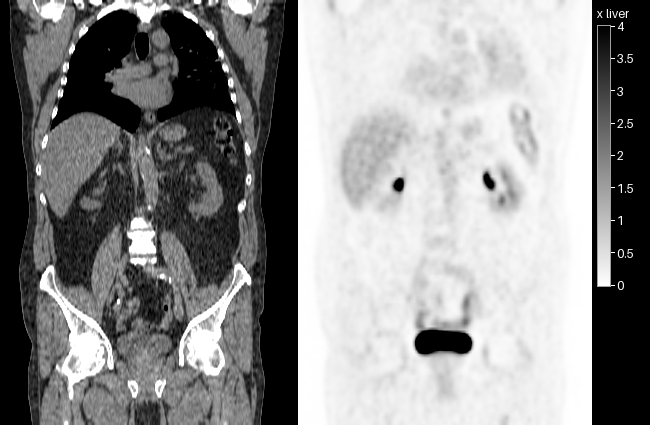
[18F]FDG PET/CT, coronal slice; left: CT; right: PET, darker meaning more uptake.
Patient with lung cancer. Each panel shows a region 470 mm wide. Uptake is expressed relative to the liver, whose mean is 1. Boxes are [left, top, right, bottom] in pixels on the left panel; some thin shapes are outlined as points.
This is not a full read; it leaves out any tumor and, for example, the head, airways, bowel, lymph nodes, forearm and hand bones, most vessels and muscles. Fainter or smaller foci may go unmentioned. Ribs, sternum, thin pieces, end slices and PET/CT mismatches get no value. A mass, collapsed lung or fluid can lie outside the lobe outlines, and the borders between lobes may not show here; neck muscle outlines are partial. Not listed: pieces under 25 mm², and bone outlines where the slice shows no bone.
The plane lies in the middle of the trunk.
| Structure | Location | Uptake |
|---|---|---|
| left adrenal gland | [157, 144, 173, 161] | - |
| right adrenal gland | [112, 137, 121, 152] | - |
| urinary bladder | [117, 331, 170, 352] | peak above 4 times the liver's mean, the top of the scale |
| left kidney | [188, 162, 223, 215] | mean uptake 1.2 times the liver's |
| right kidney | [80, 197, 101, 211] | - |
| liver | [42, 112, 120, 218] | here 1.1 times the whole liver's mean |
| left lower lobe | outline 184,94 224,94 232,103 234,111 227,108 223,102 192,102 191,105 185,105 179,111 173,111 172,115 167,115 161,121 158,118 159,109 166,109 167,106 171,105 174,97 183,97 | mean uptake 0.2 times the liver's |
| right lower lobe | [52, 87, 139, 130] | mean uptake 0.3 times the liver's |
| right middle lobe | [67, 75, 113, 99] | - |
| left upper lobe | outline 176,16 179,16 180,19 187,19 188,22 193,22 205,34 207,40 210,41 210,46 206,47 203,55 200,52 203,47 199,46 196,40 194,43 192,40 189,43 188,40 180,41 178,49 184,53 182,58 188,59 189,66 187,74 183,75 184,83 187,84 188,81 189,91 217,91 217,93 184,93 181,90 181,96 175,96 176,91 173,84 179,80 181,66 179,56 173,49 171,37 165,25 167,24 167,19 170,19 171,22 174,19 175,22 and [208, 47, 215, 58] and [203, 62, 207, 65] and [213, 62, 216, 65] | mean uptake 0.3 times the liver's |
| right upper lobe | [68, 9, 136, 77] | mean uptake 0.2 times the liver's |
| pancreas | [182, 144, 194, 152] | - |
| stomach | [159, 122, 185, 140] | mean uptake 0.8 times the liver's |
| left atrium | [128, 78, 167, 105] | mean uptake 0.8 times the liver's |
| aorta | [135, 134, 157, 208] and [152, 31, 168, 46] | mean uptake 0.8 times the liver's |
| left iliac artery | outline 154,269 166,269 172,283 177,287 182,311 180,308 176,308 173,284 169,280 165,280 164,277 157,277 154,274 | - |
| right iliac artery | [116, 284, 122, 296] and [113, 303, 119, 311] | - |
| left iliac vein | [144, 262, 153, 274] and [174, 306, 182, 321] | - |
| right iliac vein | [117, 253, 126, 280] and [107, 294, 113, 305] | - |
| portal and splenic vein | [175, 144, 183, 152] | - |
| pulmonary artery | [115, 66, 149, 77] and [154, 53, 166, 68] | mean uptake 0.7 times the liver's |
| left gluteus medius | [235, 287, 250, 349] | mean uptake 0.2 times the liver's |
| right gluteus medius | [37, 294, 51, 365] | mean uptake 0.3 times the liver's |
| left gluteus minimus | [223, 300, 236, 352] | mean uptake 0.2 times the liver's |
| right gluteus minimus | [48, 297, 67, 352] | mean uptake 0.3 times the liver's |
| left iliopsoas | outline 167,231 168,234 176,237 180,246 183,247 198,291 201,290 201,287 207,287 208,284 219,284 225,275 229,275 230,272 232,275 230,286 224,296 218,302 214,302 210,308 201,311 200,315 195,315 194,318 189,318 186,303 176,290 167,268 164,246 164,237 and [212, 381, 220, 396] | mean uptake 0.3 times the liver's |
| right iliopsoas | outline 113,228 117,228 119,231 119,258 111,286 101,306 100,315 97,321 93,321 92,318 88,318 85,315 84,311 80,311 71,302 68,302 62,293 61,287 66,287 67,291 71,291 72,287 82,287 83,291 91,290 94,266 100,247 and [75, 387, 80, 399] | mean uptake 0.3 times the liver's |
| left ilium and acetabulum | outline 238,262 250,278 250,283 241,283 227,303 224,318 219,325 218,340 197,340 191,349 183,350 183,365 178,365 181,337 184,336 186,328 192,319 201,316 202,312 206,312 207,309 210,309 211,306 214,306 225,296 233,283 234,269 | mean uptake 0.3 times the liver's |
| left pubic bone | [155, 378, 165, 396] | - |
| right ilium and acetabulum | outline 48,266 52,266 55,286 59,293 65,297 68,303 83,312 84,316 87,316 88,319 93,319 104,336 107,337 112,356 112,368 108,368 108,356 104,355 103,352 99,352 98,349 89,349 88,346 70,346 69,337 71,331 63,309 55,297 51,296 47,290 42,290 40,286 42,275 | mean uptake 0.4 times the liver's |
| right pubic bone | [128, 381, 137, 396] | - |
| left clavicle | [194, 0, 200, 2] | - |
| right clavicle | [90, 0, 100, 2] | - |
| left femur | [186, 337, 224, 377] | mean uptake 0.2 times the liver's |
| right femur | [57, 341, 104, 399] and [64, 419, 69, 424] | mean uptake 0.3 times the liver's |
| left humerus | [227, 0, 258, 15] | mean uptake 0.2 times the liver's |
| right humerus | [33, 0, 65, 18] | mean uptake 0.2 times the liver's |
| left scapula | [209, 0, 217, 2] | - |
| right scapula | [75, 0, 83, 5] | - |
| vertebrae (parts of five levels) | [144, 0, 147, 2] and [135, 3, 154, 21] and [131, 219, 148, 227] and [129, 231, 154, 252] and [131, 259, 145, 261] | mean uptake 0.5 times the liver's |
| right ribs | outline 116,0 121,0 122,3 131,3 134,8 113,8 112,11 107,12 107,15 102,15 101,18 97,18 100,9 104,9 105,6 110,6 111,3 115,3 and [80, 28, 87, 36] and [69, 44, 74, 52] and [64, 62, 68, 71] and [61, 78, 66, 83] and [58, 91, 62, 96] and [52, 106, 56, 118] and [42, 134, 47, 149] and [37, 162, 40, 174] and [40, 194, 44, 205] | - |
| left ribs | [157, 3, 168, 8] and [184, 9, 196, 21] and [206, 31, 213, 40] and [218, 50, 222, 58] and [223, 62, 227, 71] and [228, 78, 232, 86] and [231, 94, 235, 102] and [236, 112, 240, 121] and [245, 144, 249, 155] and [246, 175, 251, 183] and [238, 200, 245, 208] | - |
On PET there is increased uptake at [185, 172, 196, 190] and [202, 197, 205, 202], in or next to the left kidney (brightest of these: peak above 4 times the liver's mean, the top of the scale).
There is increased uptake outside the named organs at [165, 319, 169, 324] and [167, 300, 169, 305] (brightest of these: peak uptake 2.2 times the liver's mean). Uptake is also increased at [94, 178, 105, 193] (peak above 4 times the liver's mean, the top of the scale).